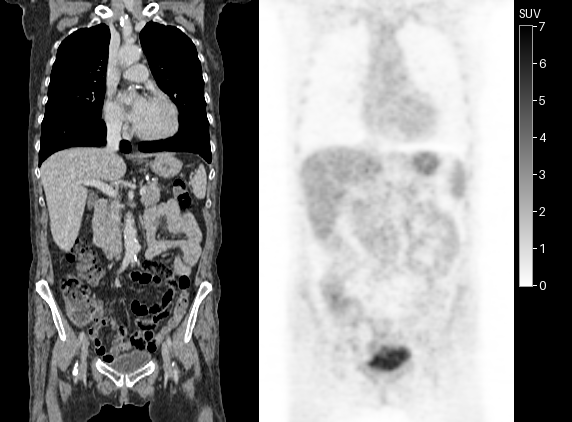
PET/CT with FDG, coronal view; left: CT; right: PET, darker meaning more uptake.
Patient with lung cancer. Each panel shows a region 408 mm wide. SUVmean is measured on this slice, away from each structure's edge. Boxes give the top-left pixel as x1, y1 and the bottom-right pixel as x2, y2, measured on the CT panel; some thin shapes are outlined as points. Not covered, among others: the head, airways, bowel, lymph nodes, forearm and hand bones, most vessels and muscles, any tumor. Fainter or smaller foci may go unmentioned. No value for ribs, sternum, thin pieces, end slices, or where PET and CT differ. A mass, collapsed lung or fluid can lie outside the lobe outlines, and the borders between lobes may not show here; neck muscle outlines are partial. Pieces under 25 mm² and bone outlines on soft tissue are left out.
The plane lies in the middle of the trunk.
Structures:
- Urinary bladder: x1=111 y1=351 x2=149 y2=372; peak SUV 6.0 in this picture
- Gallbladder: x1=87 y1=197 x2=93 y2=207
- Liver: x1=40 y1=146 x2=125 y2=250 and x1=137 y1=154 x2=146 y2=157; SUVmean 2.0
- Left lower lobe: outline 202,109 205,111 208,122 209,162 199,153 186,151 185,149 157,149 156,151 142,151 139,149 140,143 166,141 175,137 180,129 185,128 190,120; SUVmean 0.2, well below the liver
- Right lower lobe: x1=39 y1=107 x2=105 y2=164 and x1=120 y1=141 x2=129 y2=151; SUVmean 0.2, well below the liver
- Right middle lobe: x1=46 y1=84 x2=104 y2=123; SUVmean 0.3, well below the liver
- Left upper lobe: x1=139 y1=23 x2=205 y2=128; SUVmean 0.2, well below the liver
- Right upper lobe: x1=49 y1=24 x2=109 y2=85; SUVmean 0.2, well below the liver
- Pancreas: x1=102 y1=199 x2=120 y2=226 and x1=140 y1=182 x2=159 y2=205; SUVmean 1.5, below the liver
- Spleen: x1=191 y1=165 x2=206 y2=198; SUVmean 2.1, similar to the liver
- Stomach: x1=149 y1=152 x2=181 y2=177; SUVmean 2.7, above the liver
- Left thyroid lobe: x1=127 y1=0 x2=133 y2=10
- Right thyroid lobe: x1=122 y1=0 x2=126 y2=7
- Myocardium: outline 155,94 165,96 176,105 181,125 179,126 179,132 172,138 151,142 150,140 138,138 133,132 133,126 146,135 162,135 173,127 173,118 168,107 159,100 149,100; SUVmean 1.0, below the liver
- Left atrium: x1=128 y1=98 x2=146 y2=123 and x1=121 y1=96 x2=125 y2=100; SUVmean 1.5, below the liver
- Right atrium: x1=102 y1=98 x2=125 y2=134; SUVmean 1.3, below the liver
- Left ventricle: x1=135 y1=101 x2=172 y2=134; SUVmean 1.6, below the liver
- Aorta: x1=123 y1=212 x2=139 y2=258 and x1=118 y1=45 x2=140 y2=67; SUVmean 1.4, below the liver
- Left femoral artery: x1=172 y1=362 x2=178 y2=374
- Left external iliac or femoral artery: x1=166 y1=336 x2=170 y2=348
- Left common iliac artery: x1=131 y1=259 x2=135 y2=262
- Right common iliac artery: x1=119 y1=257 x2=129 y2=271
- Right femoral artery: x1=72 y1=364 x2=77 y2=374
- Right external iliac or femoral artery: x1=79 y1=332 x2=83 y2=342
- Left external iliac or femoral vein: x1=161 y1=343 x2=172 y2=376; SUVmean 0.9, below the liver
- Right external iliac or femoral vein: x1=79 y1=338 x2=87 y2=374; SUVmean 0.9, below the liver
- Inferior vena cava: x1=104 y1=131 x2=120 y2=155 and x1=113 y1=240 x2=120 y2=254
- Portal and splenic vein: x1=78 y1=178 x2=116 y2=196 and x1=139 y1=186 x2=144 y2=194; SUVmean 1.5, below the liver
- Pulmonary artery: x1=122 y1=64 x2=148 y2=82; SUVmean 1.5, below the liver
- Left gluteus medius: x1=204 y1=304 x2=209 y2=331
- Right gluteus medius: x1=35 y1=313 x2=42 y2=331
- Left gluteus minimus: x1=196 y1=308 x2=205 y2=337; SUVmean 0.9
- Right gluteus minimus: x1=42 y1=300 x2=52 y2=335; SUVmean 0.7
- Left iliopsoas: x1=171 y1=313 x2=193 y2=367; SUVmean 0.8
- Right iliopsoas: x1=56 y1=315 x2=78 y2=368; SUVmean 0.8
- Left ilium: outline 202,281 208,281 211,288 201,298 189,340 185,340 188,321; SUVmean 1.3
- Left pubic bone: x1=125 y1=360 x2=154 y2=387; SUVmean 1.7
- Right ilium: outline 39,279 45,279 47,283 47,288 63,328 63,340 59,337 48,302 35,288 35,283; SUVmean 1.2
- Right pubic bone: x1=95 y1=358 x2=122 y2=385; SUVmean 1.8
- Left clavicle: x1=142 y1=4 x2=157 y2=16; SUVmean 1.0
- Right clavicle: x1=95 y1=6 x2=111 y2=18; SUVmean 1.1
- Right ribs: x1=87 y1=19 x2=99 y2=27 and x1=68 y1=28 x2=76 y2=33 and x1=54 y1=41 x2=60 y2=48 and x1=51 y1=56 x2=54 y2=65 and x1=45 y1=77 x2=49 y2=85 and x1=42 y1=96 x2=47 y2=104 and x1=39 y1=114 x2=43 y2=123 and x1=35 y1=141 x2=39 y2=151 and x1=35 y1=169 x2=39 y2=177 and x1=39 y1=197 x2=43 y2=203
- Left ribs: x1=153 y1=17 x2=165 y2=23 and x1=177 y1=26 x2=183 y2=31 and x1=192 y1=39 x2=197 y2=44 and x1=198 y1=54 x2=202 y2=61 and x1=202 y1=73 x2=206 y2=82 and x1=204 y1=94 x2=209 y2=102 and x1=207 y1=114 x2=211 y2=123 and x1=210 y1=141 x2=213 y2=151 and x1=210 y1=169 x2=213 y2=179 and x1=206 y1=199 x2=209 y2=205